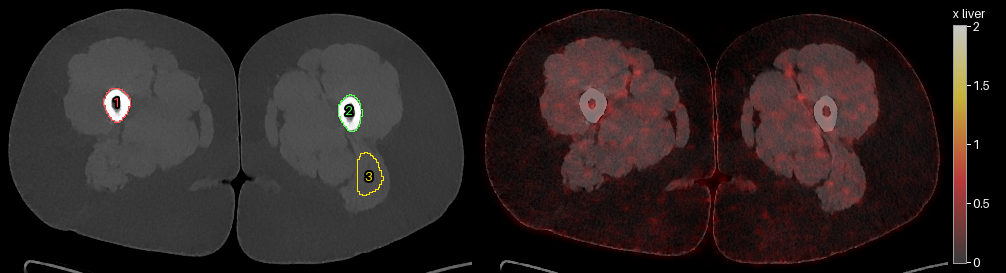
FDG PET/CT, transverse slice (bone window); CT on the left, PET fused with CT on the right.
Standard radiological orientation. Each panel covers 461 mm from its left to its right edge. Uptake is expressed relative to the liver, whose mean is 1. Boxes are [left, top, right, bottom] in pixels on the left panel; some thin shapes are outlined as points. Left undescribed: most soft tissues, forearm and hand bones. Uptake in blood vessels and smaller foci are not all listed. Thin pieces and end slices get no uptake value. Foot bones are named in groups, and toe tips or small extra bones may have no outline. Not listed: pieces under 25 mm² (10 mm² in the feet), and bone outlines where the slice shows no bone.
Thighs.
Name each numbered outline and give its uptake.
1: right femur, mean uptake 0.2 times the liver's
2: left femur, mean uptake 0.2 times the liver's
3: left gluteus maximus, mean uptake 0.2 times the liver's